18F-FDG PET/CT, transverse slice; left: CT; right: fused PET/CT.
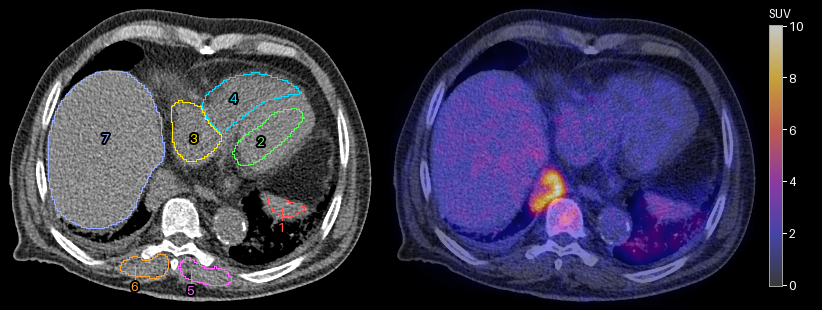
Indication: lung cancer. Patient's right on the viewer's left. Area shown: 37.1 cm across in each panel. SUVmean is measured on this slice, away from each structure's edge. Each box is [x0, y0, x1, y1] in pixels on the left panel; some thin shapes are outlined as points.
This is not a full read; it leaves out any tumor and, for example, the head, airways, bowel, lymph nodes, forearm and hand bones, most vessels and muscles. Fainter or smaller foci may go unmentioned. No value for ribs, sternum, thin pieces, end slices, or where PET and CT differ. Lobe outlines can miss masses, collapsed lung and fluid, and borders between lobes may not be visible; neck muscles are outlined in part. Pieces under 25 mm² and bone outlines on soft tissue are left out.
Level of the lung bases and upper abdomen.
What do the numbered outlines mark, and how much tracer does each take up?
1: spleen
2: left ventricle, SUVmean 1.7
3: right atrium, SUVmean 2.3
4: right ventricle, SUVmean 1.9
5: left deep back muscles, SUVmean 0.9
6: right deep back muscles, SUVmean 1.0
7: liver, SUVmean 2.5
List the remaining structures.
Right middle lobe: outline 120,42 141,49 141,59 125,70 98,68 72,84 77,72 106,48; SUVmean 0.6
Myocardium: outline 300,94 313,109 313,130 301,147 273,170 249,176 242,166 259,162 281,145 299,127 305,118 303,112 296,107 274,111 261,124 243,134 231,151 226,145 226,131 262,103; SUVmean 1.7
Aorta: [214, 208, 247, 244]; SUVmean 1.9
Inferior vena cava: [186, 159, 204, 165] and [174, 148, 184, 161]
Sternum: [198, 43, 216, 52]
Vertebrae (parts of two levels): [162, 199, 197, 238] and outline 163,240 168,240 178,248 193,243 210,256 211,262 205,265 191,253 175,255 168,250 160,250 143,258 142,252 146,246 159,245 and [171, 259, 177, 268]; SUVmean 2.1 away from the focus
Right ribs: [43, 85, 59, 127] and [37, 162, 45, 201] and outline 52,229 84,252 86,256 102,262 88,264 81,261 58,242
Left ribs: [339, 112, 347, 167] and [322, 197, 339, 239] and outline 297,259 301,259 293,268 267,281 251,281 238,275 279,268
A focus of increased uptake lies in the lower chest or upper abdomen, near the midline, next to the spine, at [145, 168, 183, 214]; peak above SUV 10, the top of the scale. A focus of increased uptake lies in the spine, at [175, 207, 193, 229]; peak SUV 5.4 in this picture.